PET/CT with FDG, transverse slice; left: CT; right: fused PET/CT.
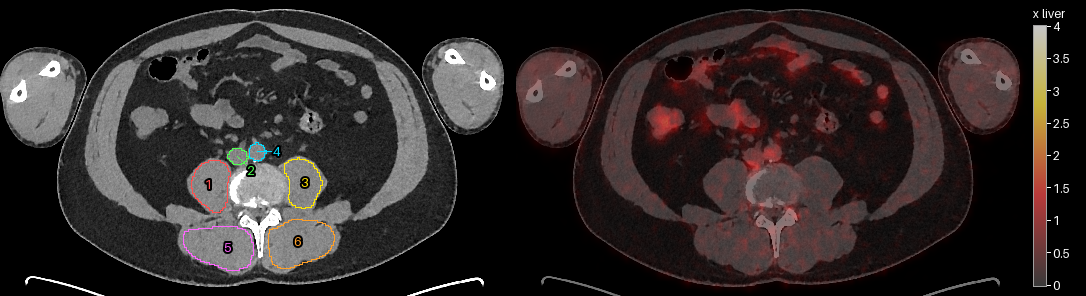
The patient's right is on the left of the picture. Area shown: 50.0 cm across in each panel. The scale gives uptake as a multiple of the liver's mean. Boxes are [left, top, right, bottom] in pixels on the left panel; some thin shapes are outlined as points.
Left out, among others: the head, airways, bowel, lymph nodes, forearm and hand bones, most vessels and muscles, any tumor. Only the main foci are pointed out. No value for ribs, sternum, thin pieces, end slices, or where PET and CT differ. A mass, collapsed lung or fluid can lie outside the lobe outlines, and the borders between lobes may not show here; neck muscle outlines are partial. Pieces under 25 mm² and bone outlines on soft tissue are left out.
Abdomen.
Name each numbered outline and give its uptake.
1: right psoas, mean uptake 0.2 times the liver's
2: inferior vena cava, mean uptake 0.6 times the liver's
3: left psoas, mean uptake 0.2 times the liver's
4: aorta, mean uptake 1.0 times the liver's
5: right deep back muscles, mean uptake 0.2 times the liver's
6: left deep back muscles, mean uptake 0.2 times the liver's
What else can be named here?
Vertebrae (parts of two levels): [270, 208, 281, 221] and outline 269,214 277,219 278,224 264,230 263,253 259,256 255,234 249,227 239,226 239,221 242,216 246,216 260,224; mean uptake 0.3 times the liver's